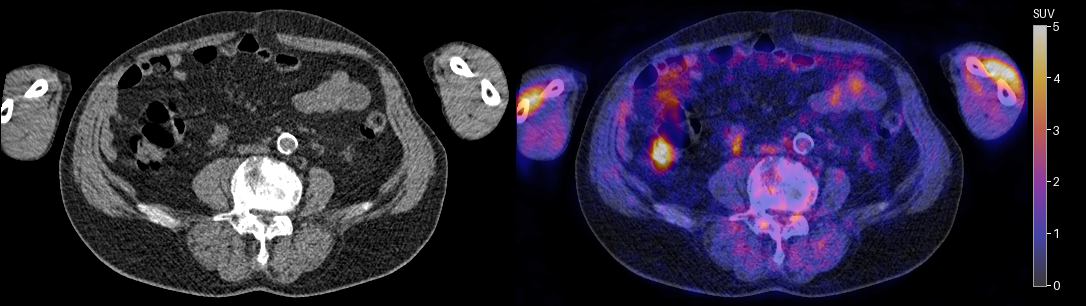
[18F]FDG PET/CT, axial view; CT on the left, PET fused with CT on the right.
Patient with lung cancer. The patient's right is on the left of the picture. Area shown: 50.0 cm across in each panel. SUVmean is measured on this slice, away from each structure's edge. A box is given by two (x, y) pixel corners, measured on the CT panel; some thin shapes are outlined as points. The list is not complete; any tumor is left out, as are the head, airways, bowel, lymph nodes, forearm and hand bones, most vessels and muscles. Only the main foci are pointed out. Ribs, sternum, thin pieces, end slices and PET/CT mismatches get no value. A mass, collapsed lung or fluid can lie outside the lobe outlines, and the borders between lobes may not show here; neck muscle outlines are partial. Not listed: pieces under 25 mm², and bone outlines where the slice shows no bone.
Lower abdomen, at the iliac crests.
Left kidney at (345, 151)-(351, 158). The aorta is at (277, 133)-(296, 152), SUVmean about 1.6. Right common iliac vein: (241, 147)-(248, 152). Left deep back muscles (271, 227)-(331, 278): SUVmean about 1.5. Right deep back muscles (191, 224)-(253, 277): SUVmean about 1.3. The left psoas is at (306, 168)-(331, 210), SUVmean about 1.1. The right psoas is at (195, 159)-(231, 206), SUVmean about 1.1. The left ilium is at (346, 201)-(371, 217). The right ilium is at (137, 202)-(179, 226). Vertebrae (parts of two levels), (263, 162)-(302, 209) and outline (243, 171) (243, 183) (247, 189) (252, 194) (257, 191) (265, 203) (263, 207) (248, 208) (254, 220) (244, 221) (242, 232) (238, 232) (230, 221) (214, 218) (234, 209) (232, 185) and (274, 216)-(291, 233) and outline (251, 221) (256, 221) (262, 227) (263, 247) (268, 254) (267, 260) (263, 263) (258, 261) (261, 239) (255, 237) (253, 232) (243, 232) (244, 224) and (266, 222)-(285, 238), SUVmean about 1.5.
Focal uptake in or next to an elbow, forearm or hand, at (467, 60)-(501, 84): peak over SUV 5, where the scale ends. A focus of increased uptake lies in or next to an elbow, forearm or hand, at (6, 91)-(23, 109); peak SUV 4.9 in this picture.
Further areas of uptake in the abdomen or pelvis: (137, 140)-(152, 165); peak over SUV 5, where the scale ends.